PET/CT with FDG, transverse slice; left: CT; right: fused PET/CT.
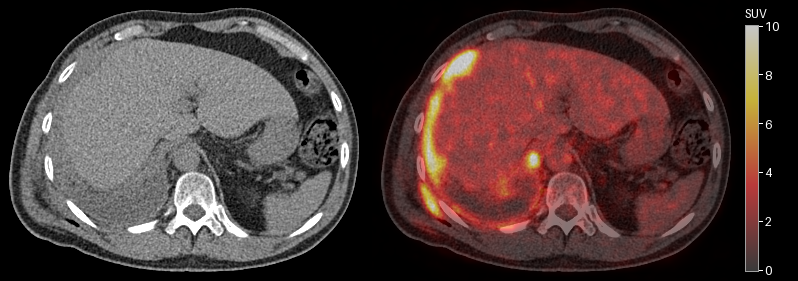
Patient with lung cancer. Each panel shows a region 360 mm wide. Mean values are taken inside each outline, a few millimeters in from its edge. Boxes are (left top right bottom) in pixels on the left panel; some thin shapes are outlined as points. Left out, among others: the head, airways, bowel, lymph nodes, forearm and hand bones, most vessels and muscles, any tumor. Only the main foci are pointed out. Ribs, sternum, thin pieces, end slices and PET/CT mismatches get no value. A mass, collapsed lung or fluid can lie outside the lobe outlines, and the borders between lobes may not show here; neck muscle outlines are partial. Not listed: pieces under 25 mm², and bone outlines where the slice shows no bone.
The slice passes through the abdomen.
The liver is at (56 39 296 188), SUVmean about 2.4 away from the focus. Spleen (263 171 330 235): SUVmean about 1.5, below the liver. The stomach is at (246 116 299 165), SUVmean about 1.7, below the liver. Aorta, (173 143 199 170), SUVmean about 2.5, similar to the liver. The portal and splenic vein is at (183 100 190 108). The left deep back muscles are at (199 231 264 258), SUVmean about 0.6. Right deep back muscles (117 229 189 255): SUVmean about 0.6. Vertebra (166 172 222 235): SUVmean about 1.8. Right ribs: (59 64 74 82) and (43 113 50 132) and (45 157 52 180) and (69 202 95 226) and (167 208 172 213) and (130 223 155 231). Left ribs at (332 92 339 111) and (341 143 347 167) and (217 207 245 235) and (291 213 320 236).
An area of increased uptake lies at the edge of the liver, covering (49 49 107 187); peak over SUV 10, where the scale ends. Focal uptake in the lower chest or upper abdomen, right of the midline, at (48 182 70 217): peak over SUV 10, where the scale ends. A focus of increased uptake lies in the lower chest or upper abdomen, right of the midline, next to a right rib, at (80 205 89 213); peak SUV 5.6 in this picture. There is a focus of increased uptake in the lower chest or upper abdomen, right of the midline, next to a right rib (peak SUV 4.9 in this picture), at (124 222 143 228).
Further areas of uptake in the abdomen or pelvis: (151 150 169 174) and (126 176 138 196); brightest of these: peak over SUV 10, where the scale ends.